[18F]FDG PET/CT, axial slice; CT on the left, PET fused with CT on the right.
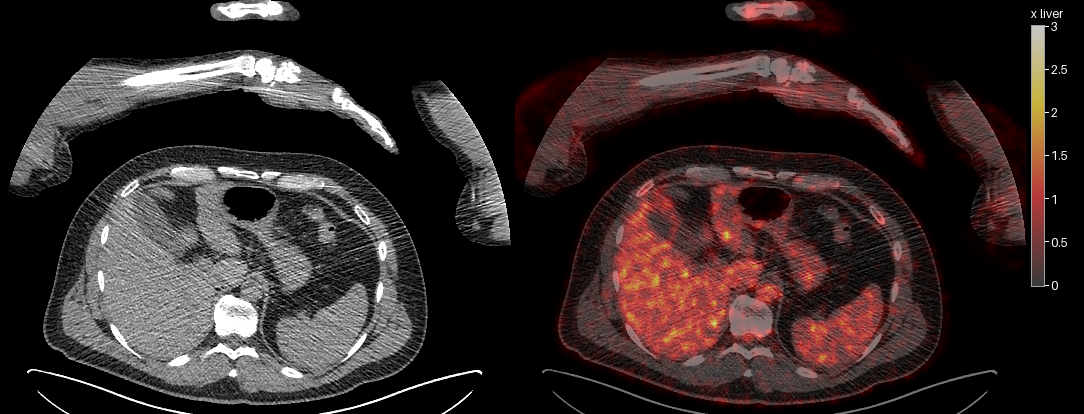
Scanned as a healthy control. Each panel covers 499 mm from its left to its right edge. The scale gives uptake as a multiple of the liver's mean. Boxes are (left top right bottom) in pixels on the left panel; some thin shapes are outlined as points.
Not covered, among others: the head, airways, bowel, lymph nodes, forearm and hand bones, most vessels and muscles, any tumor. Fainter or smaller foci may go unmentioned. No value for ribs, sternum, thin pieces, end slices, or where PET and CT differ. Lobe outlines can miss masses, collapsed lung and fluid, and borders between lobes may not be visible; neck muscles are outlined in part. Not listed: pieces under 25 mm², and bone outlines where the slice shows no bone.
The slice passes through the abdomen.
Gallbladder (135 197 174 249): mean uptake 0.4 times the liver's. Liver (103 182 247 356): mean uptake on this slice 1.0 times the whole liver's mean. The spleen is at (274 285 366 367), mean uptake 0.8 times the liver's. Stomach, (225 185 314 296), mean uptake 0.4 times the liver's. The aorta is at (240 280 263 301), mean uptake 1.1 times the liver's. Inferior vena cava at (215 279 225 287). Portal and splenic vein at (185 257 211 269). Left deep back muscles, (237 358 286 390), mean uptake 0.1 times the liver's. The right deep back muscles are at (170 355 227 380), mean uptake 0.1 times the liver's. Sternum at (235 171 258 178). Vertebrae (parts of two levels) at (222 295 250 307) and (214 304 256 336) and (205 345 256 359). The right ribs are at (122 180 138 196) and (102 226 107 242) and (99 271 102 290) and (111 324 138 356) and (168 355 189 365). Left ribs at (354 206 369 223) and (379 241 386 259) and (377 283 383 300) and (345 334 366 359) and (282 368 301 377).